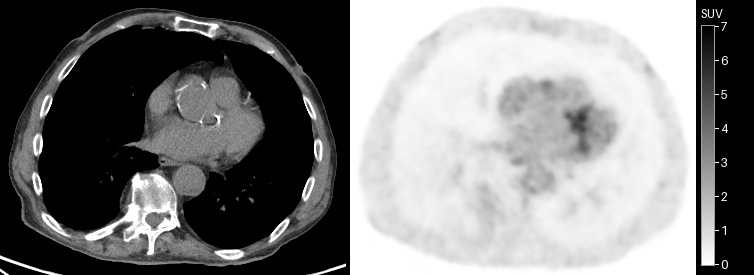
PET/CT with FDG, axial slice; CT on the left, PET in inverted gray scale on the right.
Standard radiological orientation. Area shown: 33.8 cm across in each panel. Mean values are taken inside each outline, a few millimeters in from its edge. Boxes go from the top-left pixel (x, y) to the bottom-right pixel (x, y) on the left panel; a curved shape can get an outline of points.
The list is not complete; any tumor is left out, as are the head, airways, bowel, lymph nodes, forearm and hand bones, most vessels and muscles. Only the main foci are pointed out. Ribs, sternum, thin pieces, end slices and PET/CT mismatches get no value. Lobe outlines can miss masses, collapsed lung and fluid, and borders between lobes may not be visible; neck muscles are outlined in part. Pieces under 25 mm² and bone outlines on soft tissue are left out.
Chest.
[{"structure": "left lower lobe", "location": "(184, 163) to (306, 247)", "uptake": "SUVmean 0.5"}, {"structure": "right lower lobe", "location": "(39, 108) to (157, 228)", "uptake": "SUVmean 0.6"}, {"structure": "right middle lobe", "location": "(50, 43) to (167, 127)", "uptake": "SUVmean 0.3"}, {"structure": "left upper lobe", "location": "(218, 40) to (312, 178)", "uptake": "SUVmean 0.3"}, {"structure": "right upper lobe", "location": "(98, 26) to (221, 75)", "uptake": "SUVmean 0.2"}, {"structure": "myocardium", "location": "(218, 104) to (266, 158)", "uptake": "SUVmean 3.3"}, {"structure": "left atrium", "location": "(155, 119) to (223, 158)", "uptake": "SUVmean 2.0"}, {"structure": "right atrium", "location": "(147, 75) to (173, 117)", "uptake": "SUVmean 2.2"}, {"structure": "left ventricle", "location": "outline (214, 116) (217, 116) (218, 122) (225, 128) (241, 128) (240, 134) (225, 145) (213, 119)"}, {"structure": "right ventricle", "location": "(210, 73) to (240, 105)", "uptake": "SUVmean 1.9"}, {"structure": "aorta", "location": "(176, 79) to (206, 119) and (173, 165) to (206, 196)", "uptake": "SUVmean 2.1"}, {"structure": "left deep back muscles", "location": "(157, 234) to (203, 255)", "uptake": "SUVmean 0.8"}, {"structure": "right deep back muscles", "location": "(99, 237) to (146, 252)", "uptake": "SUVmean 1.0"}, {"structure": "sternum", "location": "(176, 17) to (214, 36)"}, {"structure": "vertebrae (parts of two levels)", "location": "(152, 175) to (175, 214) and (124, 178) to (152, 240) and (159, 221) to (171, 227) and (141, 224) to (174, 253)", "uptake": "SUVmean 1.4"}, {"structure": "right ribs", "location": "(58, 58) to (76, 81) and (40, 97) to (50, 118) and (33, 135) to (41, 156) and (33, 174) to (41, 195) and (122, 211) to (133, 222) and (43, 214) to (69, 236) and (87, 224) to (116, 239)"}, {"structure": "left ribs", "location": "(304, 99) to (315, 120) and (314, 141) to (321, 161) and (301, 179) to (313, 201) and (172, 213) to (179, 226) and (268, 220) to (287, 242) and (215, 250) to (240, 258)"}]